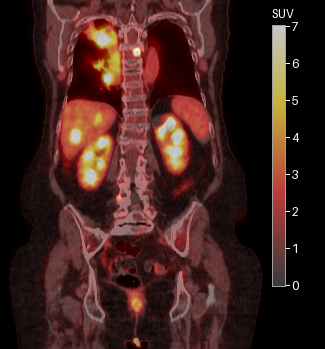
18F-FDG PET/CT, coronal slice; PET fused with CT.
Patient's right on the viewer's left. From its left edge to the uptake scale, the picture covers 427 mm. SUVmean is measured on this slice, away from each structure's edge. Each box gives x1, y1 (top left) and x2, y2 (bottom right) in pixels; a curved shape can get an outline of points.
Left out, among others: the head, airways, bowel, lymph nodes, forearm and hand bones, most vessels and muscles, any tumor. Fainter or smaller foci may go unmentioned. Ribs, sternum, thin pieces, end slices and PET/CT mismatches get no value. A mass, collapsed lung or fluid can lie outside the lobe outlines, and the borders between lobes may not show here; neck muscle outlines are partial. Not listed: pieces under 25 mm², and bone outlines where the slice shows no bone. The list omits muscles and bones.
The plane lies in the back part of the trunk.
[{"structure": "left kidney", "location": "x1=152 y1=114 x2=187 y2=173", "uptake": "SUVmean 6.4"}, {"structure": "right kidney", "location": "x1=77 y1=135 x2=112 y2=188", "uptake": "SUVmean 6.2"}, {"structure": "liver", "location": "x1=61 y1=100 x2=114 y2=157", "uptake": "SUVmean 3.0"}, {"structure": "left lower lobe", "location": "x1=148 y1=23 x2=200 y2=106", "uptake": "SUVmean 0.7"}, {"structure": "right lower lobe", "location": "x1=67 y1=42 x2=120 y2=113", "uptake": "SUVmean 0.9"}, {"structure": "left upper lobe", "location": "x1=161 y1=21 x2=181 y2=31"}, {"structure": "right upper lobe", "location": "x1=76 y1=33 x2=86 y2=46 and x1=94 y1=19 x2=107 y2=27"}, {"structure": "spleen", "location": "x1=171 y1=95 x2=208 y2=143", "uptake": "SUVmean 2.6"}, {"structure": "aorta", "location": "x1=145 y1=47 x2=158 y2=81", "uptake": "SUVmean 2.3"}]
On PET there is increased uptake at x1=157 y1=118 x2=175 y2=138 and x1=165 y1=128 x2=183 y2=167, in or next to the left kidney (brightest of these: peak above SUV 7, the top of the scale). On PET there is increased uptake at x1=82 y1=137 x2=108 y2=185, in or next to the right kidney (peak above SUV 7, the top of the scale).
A focus of increased uptake lies in the region below the hip bones, near the midline, at x1=133 y1=338 x2=139 y2=344; peak above SUV 7, the top of the scale. A focus of increased uptake lies in the spine, at x1=133 y1=47 x2=139 y2=55; peak above SUV 7, the top of the scale. Focal uptake in the chest, right of the midline, next to the right lower lobe, at x1=94 y1=51 x2=118 y2=85: peak above SUV 7, the top of the scale. Focal uptake in the chest, right of the midline, next to the right lower lobe, at x1=90 y1=28 x2=115 y2=46: peak above SUV 7, the top of the scale.
There is also increased uptake at x1=69 y1=128 x2=81 y2=143 (peak above SUV 7, the top of the scale).